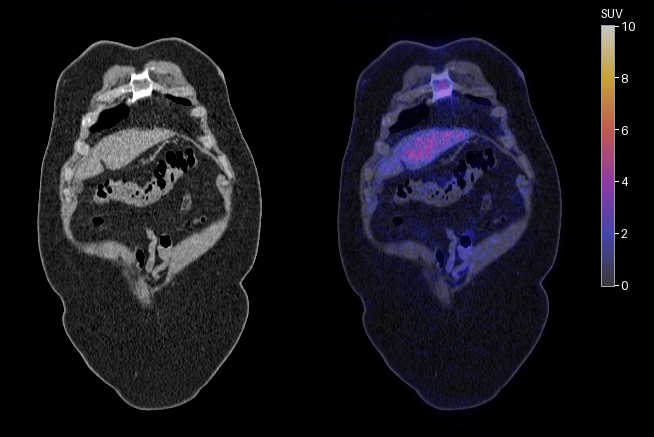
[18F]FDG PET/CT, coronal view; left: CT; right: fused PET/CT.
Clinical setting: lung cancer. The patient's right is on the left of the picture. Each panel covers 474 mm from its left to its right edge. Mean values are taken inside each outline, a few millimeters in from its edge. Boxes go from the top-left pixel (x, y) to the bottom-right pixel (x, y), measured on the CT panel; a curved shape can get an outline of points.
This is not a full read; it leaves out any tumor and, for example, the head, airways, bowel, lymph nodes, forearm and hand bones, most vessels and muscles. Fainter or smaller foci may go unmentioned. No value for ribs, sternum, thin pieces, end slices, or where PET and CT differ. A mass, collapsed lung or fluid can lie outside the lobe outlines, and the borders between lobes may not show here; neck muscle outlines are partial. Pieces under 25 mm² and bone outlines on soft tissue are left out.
The plane lies in the front part of the trunk.
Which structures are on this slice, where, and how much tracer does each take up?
[{"structure": "gallbladder", "location": "(75, 182) to (81, 190)"}, {"structure": "liver", "location": "(75, 129) to (174, 181)", "uptake": "mean SUV 2.7"}, {"structure": "middle lobe of the right lung", "location": "(90, 105) to (128, 130)"}, {"structure": "upper lobe of the left lung", "location": "(167, 96) to (189, 104)"}, {"structure": "sternum", "location": "(130, 71) to (152, 100)"}]